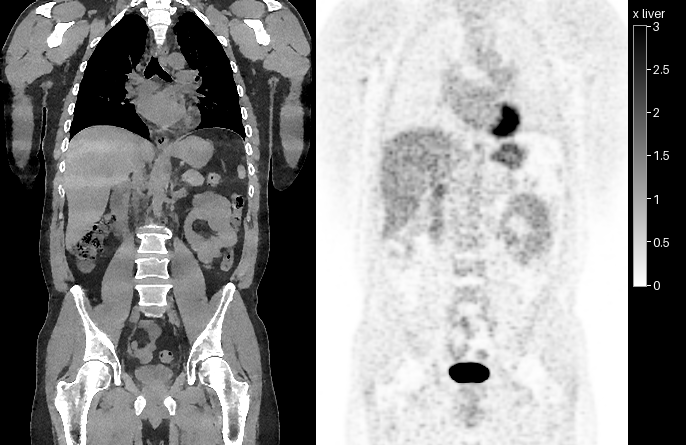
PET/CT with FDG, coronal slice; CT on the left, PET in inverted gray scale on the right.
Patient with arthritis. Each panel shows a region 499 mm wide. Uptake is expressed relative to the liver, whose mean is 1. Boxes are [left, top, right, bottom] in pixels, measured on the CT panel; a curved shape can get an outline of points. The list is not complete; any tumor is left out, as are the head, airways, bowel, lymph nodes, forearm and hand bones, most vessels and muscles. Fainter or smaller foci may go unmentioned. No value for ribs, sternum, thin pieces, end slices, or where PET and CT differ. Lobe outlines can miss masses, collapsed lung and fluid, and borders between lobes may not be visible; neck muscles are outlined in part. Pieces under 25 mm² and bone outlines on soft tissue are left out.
The plane lies in the middle of the trunk.
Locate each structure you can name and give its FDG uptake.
Anatomy and uptake:
Left adrenal gland: [175, 176, 179, 183]
Urinary bladder: [135, 364, 172, 381]; peak above 3 times the liver's mean, the top of the scale
Liver: [65, 125, 140, 249] and [141, 139, 153, 160]; mean uptake on this slice 1.0 times the whole liver's mean
Left lower lobe: outline 201,120 221,120 242,126 244,127 244,136 229,126 198,126
Right lower lobe: [69, 107, 148, 138]; mean uptake 0.2 times the liver's
Right middle lobe: [74, 89, 132, 116]; mean uptake 0.2 times the liver's
Left upper lobe: [174, 11, 242, 125]; mean uptake 0.3 times the liver's
Right upper lobe: [79, 14, 146, 90]; mean uptake 0.2 times the liver's
Pancreas: [185, 169, 204, 184]; mean uptake 0.6 times the liver's
Spleen: [238, 164, 245, 176]
Stomach: [170, 135, 212, 168]; mean uptake 1.2 times the liver's
Myocardium: [183, 109, 195, 126]; peak above 3 times the liver's mean, the top of the scale
Left atrium: [139, 91, 184, 125]; mean uptake 0.9 times the liver's
Aorta: [152, 154, 167, 214] and [168, 52, 184, 68]; mean uptake 0.7 times the liver's
Left iliac vein: [167, 296, 179, 326]
Right iliac vein: [132, 306, 138, 315]
Inferior vena cava: [131, 139, 143, 210]; mean uptake 0.6 times the liver's
Portal and splenic vein: [182, 170, 188, 179]
Pulmonary artery: [134, 79, 157, 90] and [176, 70, 190, 81]; mean uptake 0.7 times the liver's
Left gluteus medius: [230, 295, 256, 374]; mean uptake 0.3 times the liver's
Right gluteus medius: [47, 294, 75, 384]; mean uptake 0.2 times the liver's
Left gluteus minimus: outline 226,315 229,316 229,343 231,344 232,354 242,372 240,375 233,369 222,348 221,325 223,317; mean uptake 0.3 times the liver's
Right gluteus minimus: outline 76,316 81,319 85,332 82,356 72,373 62,379 74,353 76,340 74,321; mean uptake 0.2 times the liver's
Left iliopsoas: [171, 239, 221, 338]; mean uptake 0.2 times the liver's
Right iliopsoas: [83, 236, 133, 339]; mean uptake 0.2 times the liver's
Left ilium and acetabulum: outline 229,281 234,285 234,290 221,319 219,340 223,354 221,359 212,358 204,363 196,363 193,367 195,379 193,383 189,383 187,361 194,341 218,308 222,299 224,285; mean uptake 0.3 times the liver's
Left inferior pubic (ischiopubic) ramus: [164, 396, 174, 414]; mean uptake 0.2 times the liver's
Right ilium and acetabulum: outline 75,284 78,285 81,291 82,303 90,319 106,334 113,345 113,350 120,366 120,373 118,374 120,381 118,384 114,381 114,374 111,369 95,363 86,363 86,360 83,359 86,348 86,334 83,320 70,290 71,286; mean uptake 0.3 times the liver's
Right inferior pubic (ischiopubic) ramus: [133, 395, 144, 414]; mean uptake 0.5 times the liver's
Sacrum: [144, 312, 159, 315]
Left femur: [198, 356, 249, 444]; mean uptake 0.2 times the liver's
Right femur: [54, 360, 109, 444]; mean uptake 0.2 times the liver's
Left scapula: [244, 16, 268, 44] and [264, 0, 280, 9]; mean uptake 0.4 times the liver's
Right scapula: [48, 20, 73, 45] and [37, 0, 53, 16]; mean uptake 0.3 times the liver's
Vertebrae (parts of 8 levels): [146, 0, 169, 6] and [147, 9, 170, 24] and [152, 24, 167, 36] and [156, 39, 163, 41] and [144, 224, 158, 225] and [136, 232, 168, 251] and [135, 257, 168, 276] and [135, 284, 171, 304]; mean uptake 0.7 times the liver's
Right ribs: [130, 0, 142, 5] and [140, 7, 146, 15] and [110, 9, 125, 24] and [90, 37, 99, 45] and [80, 61, 86, 70] and [73, 84, 78, 94] and [68, 102, 73, 114] and [63, 120, 70, 131] and [62, 137, 67, 150] and [60, 162, 64, 170] and [58, 185, 62, 196]
Left ribs: [175, 0, 186, 4] and [170, 6, 175, 14] and [194, 9, 208, 23] and [218, 36, 226, 45] and [230, 61, 235, 71] and [237, 85, 242, 95] and [241, 107, 246, 118] and [244, 125, 250, 136] and [246, 144, 251, 154] and [249, 164, 253, 174] and [249, 186, 252, 196]